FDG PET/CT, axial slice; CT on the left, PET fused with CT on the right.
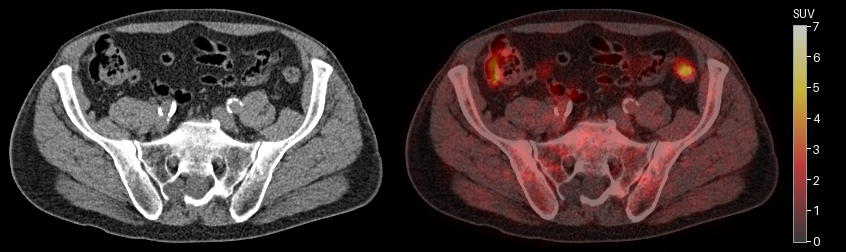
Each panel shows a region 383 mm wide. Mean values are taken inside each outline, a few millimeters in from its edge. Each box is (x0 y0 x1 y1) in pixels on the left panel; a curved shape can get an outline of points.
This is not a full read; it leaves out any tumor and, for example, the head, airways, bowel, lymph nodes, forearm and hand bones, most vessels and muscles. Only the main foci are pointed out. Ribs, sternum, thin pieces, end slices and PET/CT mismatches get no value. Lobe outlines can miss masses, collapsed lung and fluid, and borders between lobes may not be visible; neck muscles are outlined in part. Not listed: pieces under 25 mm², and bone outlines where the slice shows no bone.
The slice passes through the pelvis.
Structures:
Left iliac artery: (226 98 241 113)
Right iliac artery: (157 101 174 114)
Left iliac vein: (212 107 236 129); SUVmean about 0.9
Right iliac vein: (155 114 167 128)
Left deep back muscles: (202 203 227 223); SUVmean about 0.5
Right deep back muscles: (165 201 190 223); SUVmean about 0.6
Left gluteus maximus: (260 177 347 220); SUVmean about 0.8
Right gluteus maximus: outline 54,177 68,178 100,197 121,204 131,212 133,219 126,222 72,202 55,190; SUVmean about 0.8
Left gluteus medius: (271 89 358 194); SUVmean about 0.8
Right gluteus medius: (34 106 119 193); SUVmean about 0.8
Right gluteus minimus: outline 52,86 56,90 60,105 82,136 69,129 55,113 49,94
Left iliopsoas: (238 75 313 139); SUVmean about 0.9
Right iliopsoas: (75 86 156 137); SUVmean about 0.9
Left ilium: outline 312,58 318,58 331,67 325,83 321,116 313,128 292,143 279,158 256,211 237,222 229,210 232,197 254,165 260,144 284,140 308,116 314,94; SUVmean about 1.4
Right ilium: outline 63,64 71,67 71,85 80,111 91,128 112,140 133,143 137,162 161,200 161,211 154,219 146,217 134,205 105,147 83,133 69,117 52,76 54,69; SUVmean about 1.4
Sacrum: (135 121 257 205); SUVmean about 1.4
Further areas of uptake in the abdomen or pelvis: (284 67 293 74); peak SUV 4.8 in this picture.